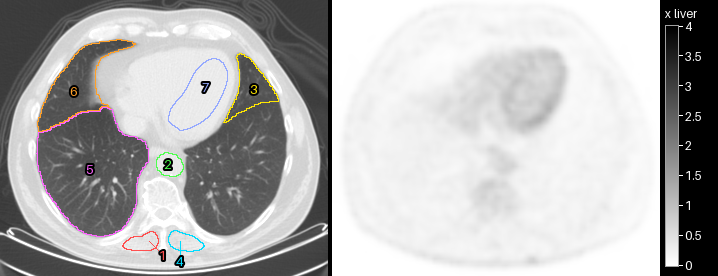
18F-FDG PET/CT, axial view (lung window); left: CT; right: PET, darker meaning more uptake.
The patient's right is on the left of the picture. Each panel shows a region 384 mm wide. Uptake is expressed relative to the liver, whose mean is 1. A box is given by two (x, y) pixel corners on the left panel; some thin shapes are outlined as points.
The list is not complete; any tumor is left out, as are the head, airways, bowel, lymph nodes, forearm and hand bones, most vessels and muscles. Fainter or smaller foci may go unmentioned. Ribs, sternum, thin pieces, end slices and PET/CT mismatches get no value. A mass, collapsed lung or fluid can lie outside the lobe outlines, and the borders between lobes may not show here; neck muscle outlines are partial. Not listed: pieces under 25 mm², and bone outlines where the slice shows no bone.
Chest.
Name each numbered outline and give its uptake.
1: right paraspinal muscles, about 0.2 x liver
2: aorta, about 0.6 x liver
3: upper lobe of the left lung, about 0.1 x liver
4: left paraspinal muscles, about 0.2 x liver
5: lower lobe of the right lung, about 0.2 x liver
6: middle lobe of the right lung, about 0.1 x liver
7: left ventricle, about 0.7 x liver
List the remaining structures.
Lower lobe of the left lung: (183, 102)-(286, 235); about 0.2 x liver
Heart muscle: outline (209, 51) (220, 52) (231, 62) (235, 72) (233, 91) (224, 113) (211, 130) (201, 135) (187, 136) (181, 131) (203, 122) (218, 105) (228, 81) (228, 70) (224, 62) (211, 57) (194, 70) (185, 88) (169, 108) (167, 120) (163, 116) (161, 103) (183, 71); about 0.8 x liver
Left atrium: (170, 125)-(178, 132)
Right atrium: (115, 81)-(157, 129); about 0.5 x liver
Right ventricle: (132, 47)-(204, 103); about 0.6 x liver
IVC: (123, 116)-(145, 134)
Vertebrae (parts of two levels): (138, 178)-(187, 233) and (160, 230)-(165, 250); about 0.6 x liver
Right ribs: (49, 65)-(61, 82) and (31, 104)-(39, 120) and (29, 141)-(35, 160) and (43, 194)-(65, 225) and (103, 226)-(131, 244)
Left ribs: (268, 72)-(281, 94) and (285, 116)-(292, 132) and (284, 156)-(291, 173) and outline (184, 204) (193, 222) (219, 241) (208, 241) (195, 233) (193, 226) (180, 213) and (244, 207)-(273, 235)